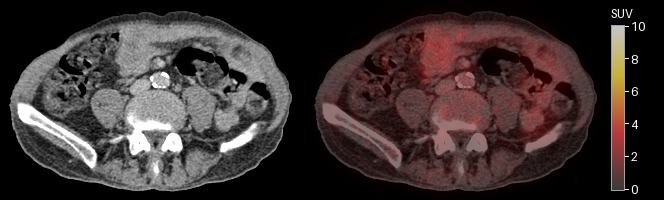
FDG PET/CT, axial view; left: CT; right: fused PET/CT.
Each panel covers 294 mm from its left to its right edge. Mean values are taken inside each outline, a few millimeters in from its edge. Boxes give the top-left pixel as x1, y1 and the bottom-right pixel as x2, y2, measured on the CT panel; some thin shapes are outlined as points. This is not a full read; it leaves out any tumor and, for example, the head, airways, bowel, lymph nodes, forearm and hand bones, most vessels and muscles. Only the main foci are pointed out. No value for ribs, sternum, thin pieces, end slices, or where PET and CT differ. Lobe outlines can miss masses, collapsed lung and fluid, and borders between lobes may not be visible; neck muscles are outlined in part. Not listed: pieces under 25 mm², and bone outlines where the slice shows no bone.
Level of the iliac crests.
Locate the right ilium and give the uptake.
Outline 18,103 28,103 45,118 88,143 95,152 95,165 92,168 78,150 61,137 34,123 24,122 18,116; SUVmean 0.8.
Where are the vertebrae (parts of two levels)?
Outline 130,115 133,123 157,121 168,124 169,128 142,129 140,132 145,139 138,141 138,151 133,154 126,137 110,142 112,138 126,135 135,129 130,123 and x1=167 y1=133 x2=181 y2=151 and x1=139 y1=140 x2=148 y2=149 and x1=162 y1=140 x2=174 y2=149.
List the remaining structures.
Right psoas: x1=92 y1=89 x2=123 y2=125; SUVmean 0.8
Right deep back muscles: x1=101 y1=154 x2=149 y2=186; SUVmean 0.8
Inferior vena cava: x1=130 y1=80 x2=149 y2=92
Left common iliac artery: x1=162 y1=78 x2=169 y2=86
Aorta: x1=155 y1=73 x2=168 y2=85
Right gluteus medius: x1=39 y1=130 x2=77 y2=156
Left ilium: outline 255,123 257,128 251,139 235,148 219,151 221,144 234,140
Left deep back muscles: x1=162 y1=152 x2=214 y2=185; SUVmean 0.7
Left psoas: x1=184 y1=86 x2=212 y2=128; SUVmean 1.0